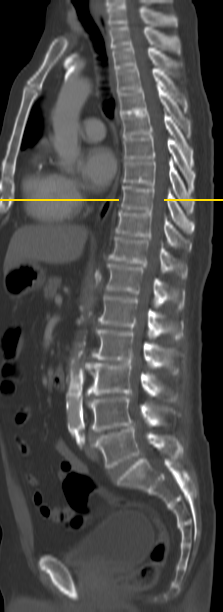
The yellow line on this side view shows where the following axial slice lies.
Level: T9.
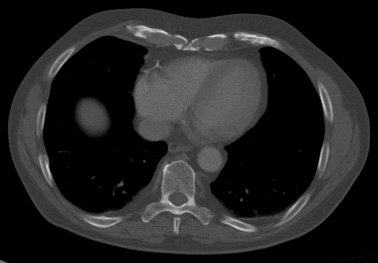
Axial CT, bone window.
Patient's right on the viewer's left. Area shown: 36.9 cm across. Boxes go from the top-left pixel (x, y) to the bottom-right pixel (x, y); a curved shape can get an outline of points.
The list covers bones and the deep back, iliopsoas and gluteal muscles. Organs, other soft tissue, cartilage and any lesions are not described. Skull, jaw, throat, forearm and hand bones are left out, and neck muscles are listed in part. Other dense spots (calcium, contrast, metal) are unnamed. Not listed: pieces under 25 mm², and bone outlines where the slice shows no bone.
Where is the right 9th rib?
At (84, 215) to (121, 226).
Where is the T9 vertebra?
At (142, 161) to (209, 225).
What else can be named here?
Right 6th rib: (48, 49) to (74, 77)
Left 7th rib: (318, 144) to (328, 177)
Right 7th rib: (36, 104) to (44, 135)
Right 8th rib: (39, 155) to (52, 186)
Left 5th rib: (253, 35) to (278, 48)
Left deep back muscles: (181, 218) to (228, 240)
Left 6th rib: (319, 84) to (332, 122)
Part of T8: (173, 217) to (180, 231)
Right deep back muscles: (125, 215) to (171, 237)
Left 8th rib: (275, 195) to (308, 226)
Sternum: (181, 39) to (200, 50)
Left 9th rib: (221, 217) to (254, 231)